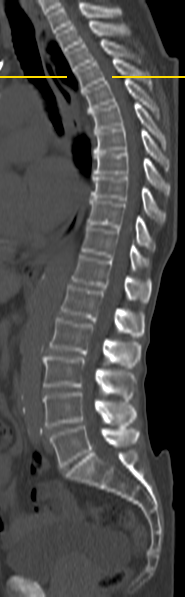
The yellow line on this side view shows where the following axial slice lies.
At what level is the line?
The slice is at T4.
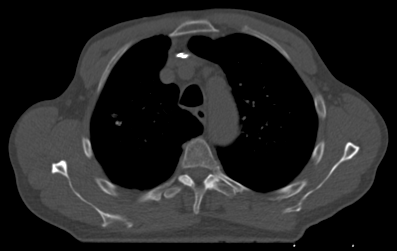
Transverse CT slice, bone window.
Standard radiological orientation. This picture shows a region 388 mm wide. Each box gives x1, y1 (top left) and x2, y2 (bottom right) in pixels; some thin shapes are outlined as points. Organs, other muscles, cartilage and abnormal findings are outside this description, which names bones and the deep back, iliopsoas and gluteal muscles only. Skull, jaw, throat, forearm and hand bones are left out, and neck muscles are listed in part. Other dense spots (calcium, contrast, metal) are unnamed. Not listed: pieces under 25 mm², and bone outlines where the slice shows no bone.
The T4 vertebra is at x1=182 y1=137 x2=215 y2=168 and x1=179 y1=177 x2=207 y2=213. Part of T5: x1=204 y1=174 x2=235 y2=196 and x1=164 y1=188 x2=180 y2=198 and x1=181 y1=174 x2=193 y2=182. Left 2nd rib: x1=248 y1=29 x2=290 y2=61. Left 3rd rib: x1=315 y1=95 x2=324 y2=119. Left 4th rib at x1=311 y1=142 x2=323 y2=164. The left 5th rib is at x1=268 y1=180 x2=306 y2=199 and x1=215 y1=165 x2=249 y2=192. Right 2nd rib: x1=97 y1=43 x2=130 y2=93. Right 3rd rib at x1=82 y1=138 x2=92 y2=157. Right 4th rib: x1=96 y1=179 x2=116 y2=194. The right 5th rib is at x1=144 y1=181 x2=171 y2=199. The sternum is at x1=171 y1=19 x2=215 y2=36. Left scapula at outline 348,142 356,145 358,151 350,159 341,162 318,189 313,190 303,200 298,210 284,212 284,209 295,205 325,178 342,156. Right scapula at outline 61,160 66,162 72,187 86,201 104,212 121,214 133,224 125,226 114,220 104,226 99,213 73,191 68,180 61,174 51,172 52,164. Left deep back muscles at x1=204 y1=192 x2=238 y2=213. Right deep back muscles: x1=164 y1=189 x2=193 y2=213.